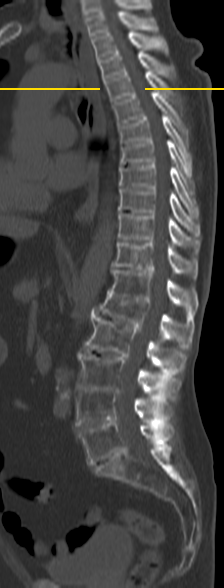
The yellow line on this side view shows where the following axial slice lies.
The line runs through the body of T4.
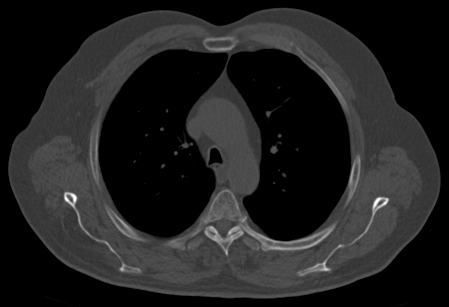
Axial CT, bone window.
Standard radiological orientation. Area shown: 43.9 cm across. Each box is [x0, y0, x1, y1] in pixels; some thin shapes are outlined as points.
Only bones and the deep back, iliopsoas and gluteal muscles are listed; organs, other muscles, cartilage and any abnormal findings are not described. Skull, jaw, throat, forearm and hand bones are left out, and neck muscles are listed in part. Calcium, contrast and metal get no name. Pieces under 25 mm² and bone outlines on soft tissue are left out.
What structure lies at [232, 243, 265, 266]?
Left deep back muscles.
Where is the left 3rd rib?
Outline 298,50 328,76 347,104 348,111 343,108 328,83 297,54.
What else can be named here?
Right scapula: [63, 191, 90, 235] and [93, 237, 139, 272]
Sternum: [203, 36, 236, 51]
Right 5th rib: [169, 216, 205, 247]
T4 vertebra: [207, 189, 240, 220] and outline 204,230 208,230 214,235 216,233 221,238 233,235 238,230 242,230 242,234 231,241 226,254 219,243 204,234
Left scapula: outline 380,196 387,197 387,203 376,211 363,235 351,244 338,248 328,258 328,270 298,274 299,271 322,262 338,245 348,244 359,236 370,220 373,201
Right 4th rib: outline 106,207 145,240 137,240 124,234 110,219
Part of T5: [244, 240, 259, 249] and [206, 226, 217, 234] and [227, 226, 239, 234] and [189, 240, 199, 246]
Left 4th rib: [344, 156, 359, 206]
Right deep back muscles: [181, 241, 222, 269]
Right 3rd rib: [90, 124, 99, 188]
Left 5th rib: outline 244,216 252,230 274,241 302,240 332,224 334,226 319,242 306,248 264,249 243,228 241,220